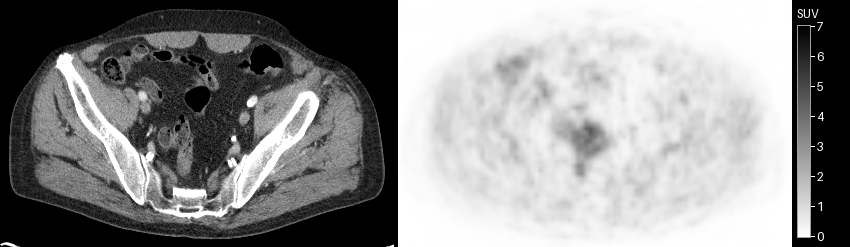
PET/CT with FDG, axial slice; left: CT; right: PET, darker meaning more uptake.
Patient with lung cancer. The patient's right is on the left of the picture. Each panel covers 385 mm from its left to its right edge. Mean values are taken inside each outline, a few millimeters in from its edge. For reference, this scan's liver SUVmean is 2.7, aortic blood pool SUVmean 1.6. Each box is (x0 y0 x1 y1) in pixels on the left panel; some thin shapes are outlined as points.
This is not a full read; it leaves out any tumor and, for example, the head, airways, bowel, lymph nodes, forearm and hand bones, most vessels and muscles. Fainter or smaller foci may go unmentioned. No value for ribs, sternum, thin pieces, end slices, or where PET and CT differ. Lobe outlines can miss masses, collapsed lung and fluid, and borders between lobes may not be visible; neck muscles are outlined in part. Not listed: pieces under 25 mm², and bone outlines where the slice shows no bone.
Pelvis.
The left iliac artery is at (247 94 257 106). Right iliac artery at (138 90 146 99). The left iliac vein is at (240 108 249 124). Right iliac vein: (140 100 149 113). Left gluteus maximus, (237 173 356 223), SUVmean 0.8. The right gluteus maximus is at outline 43,159 60,160 104,187 129,197 146,218 123,215 46,186 35,173 36,164, SUVmean 0.8. Left gluteus medius, (278 100 359 178), SUVmean 1.1. Right gluteus medius, outline 44,85 48,85 51,91 60,124 108,162 112,173 95,172 77,159 46,152 36,144 33,132 36,93, SUVmean 1.0. The left gluteus minimus is at outline 329,93 336,93 342,101 326,132 299,152 284,155 284,151 315,123 321,102, SUVmean 1.1. The right gluteus minimus is at outline 56,74 62,77 72,109 99,139 102,149 96,149 73,132 67,123 53,92 52,77, SUVmean 1.0. Left iliopsoas (253 73 317 130): SUVmean 1.0. The right iliopsoas is at (80 68 136 127), SUVmean 1.1. Left ilium outline 306,91 314,93 317,99 313,119 303,135 280,154 248,200 238,206 238,177 247,156 286,116 297,97: SUVmean 1.1. Right ilium outline 61,54 69,54 72,67 88,88 95,106 139,156 145,177 142,203 133,200 127,192 103,142 78,115 66,76 56,67: SUVmean 1.1. Sacrum (141 157 243 216): SUVmean 0.7.
Further areas of uptake in the abdomen or pelvis: (188 127 195 135); peak SUV 4.6 in this picture.